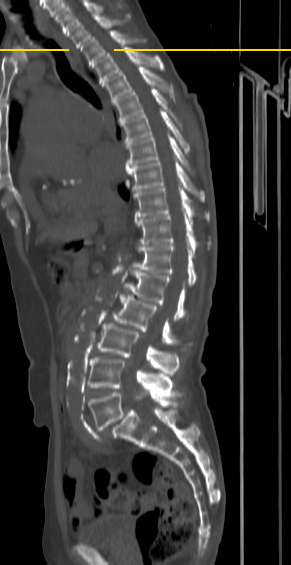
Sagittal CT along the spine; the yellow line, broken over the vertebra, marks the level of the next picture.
The line runs through the body of T3.
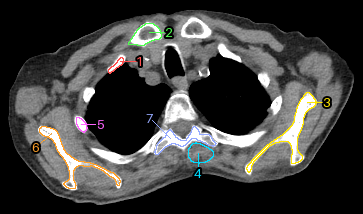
CT, axial slice, soft-tissue window.
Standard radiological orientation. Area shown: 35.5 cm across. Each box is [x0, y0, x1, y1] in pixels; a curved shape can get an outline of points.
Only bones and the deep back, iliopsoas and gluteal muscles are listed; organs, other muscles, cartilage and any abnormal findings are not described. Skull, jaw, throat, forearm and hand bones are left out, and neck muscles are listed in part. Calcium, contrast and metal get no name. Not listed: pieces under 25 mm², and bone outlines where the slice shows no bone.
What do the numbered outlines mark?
1: right 1st rib
2: right clavicle
3: left scapula
4: left deep back muscles
5: right 3rd rib
6: right scapula
7: T4 vertebra
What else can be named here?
T3 vertebra: [165, 94, 195, 121]
Left 1st rib: [219, 46, 240, 62]
Left 2nd rib: [258, 75, 268, 87]
Left 3rd rib: [270, 98, 280, 114]
Left 4th rib: [207, 128, 260, 146]
Right 2nd rib: [84, 89, 93, 102]
Right 4th rib: [94, 149, 133, 163] and [136, 124, 164, 153]
Left clavicle: [182, 18, 213, 37]
Right deep back muscles: [151, 146, 180, 169]